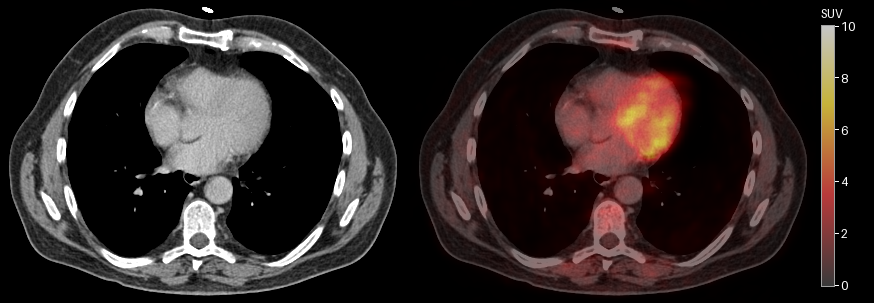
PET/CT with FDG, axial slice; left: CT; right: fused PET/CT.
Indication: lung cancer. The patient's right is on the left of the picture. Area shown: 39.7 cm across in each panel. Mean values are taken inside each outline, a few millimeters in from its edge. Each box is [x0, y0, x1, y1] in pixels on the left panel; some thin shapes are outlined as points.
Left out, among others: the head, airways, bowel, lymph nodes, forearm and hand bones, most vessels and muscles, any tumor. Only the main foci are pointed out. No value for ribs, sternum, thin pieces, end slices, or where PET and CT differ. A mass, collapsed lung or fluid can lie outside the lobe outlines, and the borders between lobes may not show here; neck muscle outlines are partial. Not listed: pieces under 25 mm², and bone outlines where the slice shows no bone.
Thoracic level.
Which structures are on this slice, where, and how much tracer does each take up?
Outlined structures:
- Left lower lobe: [227, 145, 341, 254]; SUVmean about 0.3
- Right lower lobe: [70, 144, 190, 255]; SUVmean about 0.4
- Right middle lobe: [67, 44, 186, 168]; SUVmean about 0.3
- Left upper lobe: [242, 52, 341, 158]; SUVmean about 0.2
- Myocardium: outline 247,73 260,76 269,85 272,120 255,149 246,154 234,154 233,150 246,142 261,123 264,101 256,85 244,83 237,86 218,114 201,115 201,112 222,87; SUVmean about 4.4
- Left atrium: [170, 133, 232, 174]; SUVmean about 1.9
- Right atrium: [141, 92, 181, 149]; SUVmean about 1.5
- Left ventricle: [197, 84, 263, 149]; SUVmean about 4.6
- Right ventricle: [170, 67, 238, 114]; SUVmean about 1.7
- Aorta: [204, 176, 232, 203]; SUVmean about 1.3
- Left deep back muscles: [202, 258, 252, 278]; SUVmean about 1.2
- Right deep back muscles: [151, 258, 190, 277]; SUVmean about 1.4
- Left scapula: [340, 200, 357, 225]
- Right scapula: [42, 194, 59, 219]
- Sternum: [180, 28, 222, 47]
- Vertebrae (parts of two levels): outline 195,201 210,207 213,212 213,243 231,253 234,262 216,254 194,256 188,252 163,262 166,252 183,245 185,210 and [192, 260, 201, 269]; SUVmean about 2.2
- Right ribs: [91, 45, 116, 71] and [64, 93, 75, 115] and [57, 139, 64, 161] and [65, 187, 76, 218] and [102, 250, 152, 266]
- Left ribs: [281, 45, 307, 71] and [331, 90, 343, 109] and [342, 132, 350, 154] and [334, 172, 344, 195] and outline 318,229 321,229 320,234 303,254 284,265 265,265 280,261 289,255